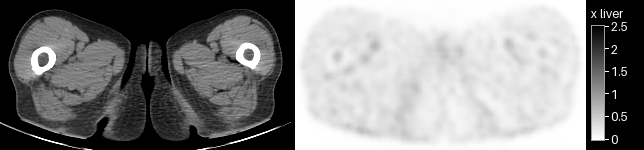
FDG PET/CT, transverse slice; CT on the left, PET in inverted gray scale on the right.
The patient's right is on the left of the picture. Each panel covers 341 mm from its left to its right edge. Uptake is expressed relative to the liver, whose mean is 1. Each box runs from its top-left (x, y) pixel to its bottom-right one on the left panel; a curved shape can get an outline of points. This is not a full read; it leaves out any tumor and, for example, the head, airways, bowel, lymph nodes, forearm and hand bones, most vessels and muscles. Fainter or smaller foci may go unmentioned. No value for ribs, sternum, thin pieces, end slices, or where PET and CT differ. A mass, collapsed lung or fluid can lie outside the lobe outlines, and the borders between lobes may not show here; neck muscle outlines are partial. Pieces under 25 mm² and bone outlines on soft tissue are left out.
Level of the upper thighs, below the pelvic bones.
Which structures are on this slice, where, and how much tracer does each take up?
Left gluteus maximus, (224, 83) to (254, 116), about 0.3 x liver. The right gluteus maximus is at (35, 89) to (70, 118), about 0.3 x liver. Left femur, (236, 43) to (260, 68), about 0.3 x liver. Right femur (31, 46) to (55, 74): about 0.3 x liver.